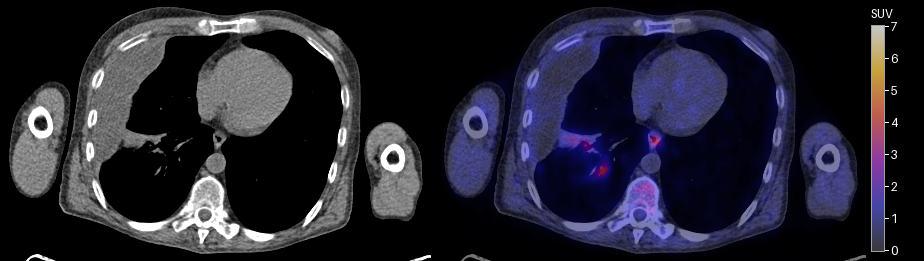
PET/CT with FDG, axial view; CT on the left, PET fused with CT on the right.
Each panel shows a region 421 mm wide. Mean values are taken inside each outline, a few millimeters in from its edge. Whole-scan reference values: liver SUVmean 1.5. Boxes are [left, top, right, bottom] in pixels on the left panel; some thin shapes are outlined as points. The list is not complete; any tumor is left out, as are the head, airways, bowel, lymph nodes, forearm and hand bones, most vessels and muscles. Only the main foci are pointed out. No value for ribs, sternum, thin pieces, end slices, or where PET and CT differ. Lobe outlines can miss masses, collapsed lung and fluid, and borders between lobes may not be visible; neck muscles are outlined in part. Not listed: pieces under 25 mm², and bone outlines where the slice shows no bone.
The slice passes through the chest.
| Structure | Location | Uptake |
|---|---|---|
| left lower lobe | [222, 114, 340, 230] | SUVmean 0.3, well below the liver |
| right lower lobe | [99, 116, 212, 221] and [153, 130, 167, 132] | SUVmean 0.5, well below the liver |
| right middle lobe | [127, 34, 226, 133] | SUVmean 0.3, well below the liver |
| left upper lobe | [244, 31, 340, 127] | SUVmean 0.3, well below the liver |
| myocardium | outline 278,64 288,67 295,76 297,87 291,106 265,130 241,132 239,127 260,124 278,112 289,93 289,77 276,70 255,86 236,93 231,104 230,91 247,77 | SUVmean 0.8, below the liver |
| left atrium | [224, 108, 240, 127] | - |
| right atrium | [192, 70, 226, 119] | SUVmean 0.8, below the liver |
| left ventricle | [230, 71, 289, 126] | SUVmean 0.8, below the liver |
| right ventricle | [213, 48, 277, 93] | SUVmean 0.7, below the liver |
| aorta | [206, 153, 226, 172] | SUVmean 0.7, below the liver |
| left deep back muscles | [207, 231, 245, 247] | SUVmean 0.9 |
| right deep back muscles | [166, 228, 197, 243] | SUVmean 0.7 |
| left humerus | [381, 143, 404, 171] | SUVmean 0.6 |
| right humerus | [28, 105, 52, 137] | SUVmean 0.7 |
| sternum | [207, 20, 240, 34] | - |
| vertebrae (parts of two levels) | [173, 176, 232, 238] and [198, 230, 208, 241] | SUVmean 1.9 |
| right ribs | [119, 34, 144, 49] and [93, 70, 103, 87] and [89, 110, 95, 127] and [87, 144, 92, 161] and [93, 180, 106, 209] and outline 185,206 187,212 172,225 168,223 162,228 145,230 138,229 130,224 130,222 151,224 169,221 175,218 | - |
| left ribs | [310, 40, 332, 59] and [341, 88, 348, 107] and [338, 128, 345, 146] and [329, 164, 335, 183] and [302, 202, 320, 226] and outline 224,211 228,217 227,221 237,224 241,229 272,234 272,236 266,240 255,240 246,236 240,230 235,233 223,218 | - |
Focal uptake in the right lung field, in or next to the right lower lobe, at [161, 165, 172, 175]: peak SUV 4.2 in this picture. A focus of increased uptake lies in the chest, near the midline, next to the left lower lobe and the right lower lobe, at [215, 136, 225, 145]; peak SUV 4.0 in this picture. Focal uptake in the chest, right of the midline, at [149, 141, 153, 147]: peak SUV 2.9 in this picture.